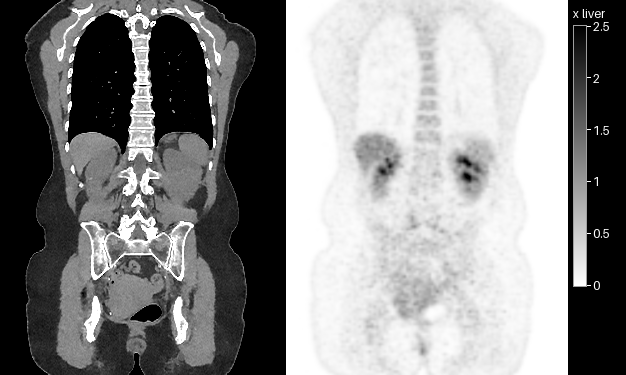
18F-FDG PET/CT, coronal view; CT on the left, PET in inverted gray scale on the right.
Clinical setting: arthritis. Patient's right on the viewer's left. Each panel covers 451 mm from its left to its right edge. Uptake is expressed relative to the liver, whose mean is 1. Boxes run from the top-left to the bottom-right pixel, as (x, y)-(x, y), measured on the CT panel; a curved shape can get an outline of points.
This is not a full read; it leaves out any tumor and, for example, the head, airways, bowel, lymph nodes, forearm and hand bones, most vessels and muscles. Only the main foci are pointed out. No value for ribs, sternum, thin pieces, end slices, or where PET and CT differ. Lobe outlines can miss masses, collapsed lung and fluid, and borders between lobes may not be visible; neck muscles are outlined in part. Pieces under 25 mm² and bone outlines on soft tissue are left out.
The plane lies in the back part of the trunk.
Structures:
- Left kidney: (162, 147)-(202, 200); mean uptake 1.3 times the liver's
- Right kidney: (85, 149)-(116, 195); mean uptake 1.3 times the liver's
- Liver: (70, 131)-(116, 175); here 0.9 times the whole liver's mean
- Left lower lobe: (150, 35)-(212, 145); mean uptake 0.1 times the liver's
- Right lower lobe: (68, 51)-(135, 151); mean uptake 0.1 times the liver's
- Left upper lobe: (151, 15)-(196, 40); mean uptake 0.1 times the liver's
- Right upper lobe: (73, 12)-(130, 74); mean uptake 0.1 times the liver's
- Spleen: (178, 132)-(207, 164); mean uptake 0.6 times the liver's
- Stomach: (165, 134)-(174, 139)
- Left deep back muscles: (149, 189)-(171, 223) and (140, 0)-(156, 13); mean uptake 0.2 times the liver's
- Right deep back muscles: (106, 194)-(125, 220) and (118, 0)-(135, 14); mean uptake 0.3 times the liver's
- Left gluteus maximus: (181, 257)-(214, 364); mean uptake 0.2 times the liver's
- Right gluteus maximus: (57, 255)-(91, 366); mean uptake 0.2 times the liver's
- Left gluteus medius: (184, 232)-(197, 288); mean uptake 0.2 times the liver's
- Right gluteus medius: (78, 230)-(89, 279); mean uptake 0.2 times the liver's
- Right psoas: (120, 160)-(124, 166)
- Left ilium: (167, 221)-(192, 280); mean uptake 0.4 times the liver's
- Left hip bone: (173, 295)-(187, 343); mean uptake 0.3 times the liver's
- Right ilium: (80, 221)-(108, 280); mean uptake 0.4 times the liver's
- Right hip bone: (84, 294)-(98, 341); mean uptake 0.4 times the liver's
- Sacrum: (103, 231)-(172, 266); mean uptake 0.4 times the liver's
- Left scapula: outline (186, 6) (190, 11) (203, 11) (199, 19) (201, 24) (205, 26) (214, 37) (215, 49) (219, 52) (219, 63) (217, 63) (215, 59) (213, 37) (203, 28) (198, 19) (189, 13)
- Right scapula: outline (90, 4) (90, 8) (81, 14) (67, 30) (64, 36) (64, 48) (59, 59) (57, 49) (63, 44) (64, 32) (77, 18) (73, 7) (80, 9)
- Vertebrae (parts of 16 levels): (136, 4)-(140, 10) and (150, 7)-(156, 14) and (120, 9)-(147, 19) and (129, 19)-(137, 33) and (143, 20)-(149, 28) and (131, 34)-(147, 48) and (132, 49)-(147, 60) and (136, 61)-(147, 71) and (136, 72)-(149, 83) and (132, 85)-(151, 96) and (131, 99)-(153, 111) and (129, 112)-(153, 126) and (128, 130)-(153, 145) and (129, 147)-(151, 160) and (118, 167)-(135, 194) and (141, 169)-(158, 193) and (122, 184)-(128, 194) and (148, 185)-(153, 193) and (131, 194)-(145, 205) and (123, 210)-(151, 225) and (117, 216)-(133, 231) and (141, 217)-(154, 231); mean uptake 0.6 times the liver's
- Right ribs: (110, 10)-(120, 15) and (81, 17)-(93, 29) and (125, 21)-(128, 26) and (129, 31)-(130, 38) and (73, 37)-(78, 46) and (69, 55)-(72, 61) and (68, 69)-(72, 76) and (67, 85)-(70, 94) and (68, 101)-(70, 111) and (65, 121)-(68, 130) and (65, 142)-(68, 151) and (71, 166)-(73, 173)
- Left ribs: (160, 7)-(183, 15) and (150, 21)-(154, 26) and (191, 24)-(197, 31) and (148, 32)-(149, 38) and (200, 41)-(205, 50) and (205, 59)-(209, 69) and (207, 76)-(210, 85) and (209, 95)-(211, 106) and (212, 115)-(214, 125) and (212, 139)-(214, 146) and (209, 162)-(211, 170)
On PET there is increased uptake at (175, 159)-(184, 165) and (177, 172)-(184, 180), in or next to the left kidney (highest among them: peak over 2.5 x liver, where the scale ends). On PET there is increased uptake at (95, 170)-(98, 173), in or next to the right kidney (peak uptake 2.3 times the liver's mean).